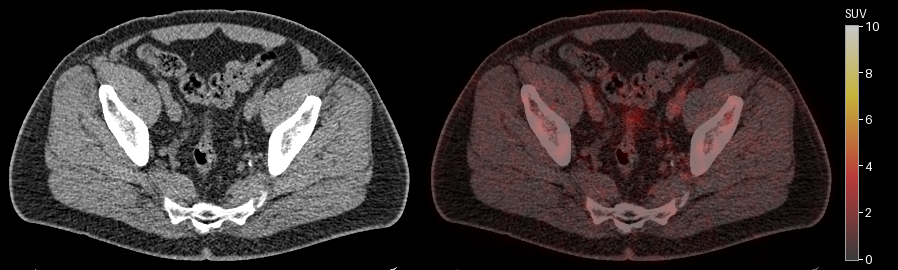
FDG PET/CT, transverse slice; left: CT; right: fused PET/CT.
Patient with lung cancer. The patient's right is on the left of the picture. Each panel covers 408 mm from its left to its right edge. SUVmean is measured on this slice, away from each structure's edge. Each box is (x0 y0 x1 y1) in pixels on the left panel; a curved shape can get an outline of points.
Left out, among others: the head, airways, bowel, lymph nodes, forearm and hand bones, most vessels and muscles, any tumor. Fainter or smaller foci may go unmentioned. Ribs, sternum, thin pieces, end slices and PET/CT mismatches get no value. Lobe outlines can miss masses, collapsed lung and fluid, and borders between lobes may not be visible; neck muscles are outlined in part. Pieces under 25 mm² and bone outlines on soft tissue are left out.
Pelvis.
Anatomy and uptake:
Left iliac artery: (253 86 264 105)
Right iliac artery: (157 80 170 102)
Left iliac vein: (243 98 256 119)
Right iliac vein: (167 98 181 120)
Left gluteus maximus: (247 178 364 236); SUVmean 0.6
Right gluteus maximus: (50 156 169 234); SUVmean 0.6
Left gluteus medius: (288 92 367 186); SUVmean 0.7
Right gluteus medius: (50 84 101 166); SUVmean 0.7
Left gluteus minimus: outline 336,93 343,93 344,100 332,135 309,159 300,160 300,153 319,126 325,103; SUVmean 0.8
Right gluteus minimus: outline 82,78 87,78 92,84 99,119 121,147 124,157 103,148 83,123 77,91; SUVmean 0.7
Left iliopsoas: (260 72 324 126); SUVmean 0.6
Right iliopsoas: (98 63 158 120); SUVmean 0.8
Left ilium: (268 95 319 174); SUVmean 1.2
Right ilium: (99 84 147 165); SUVmean 1.2
Sacrum: (165 198 253 231); SUVmean 0.7